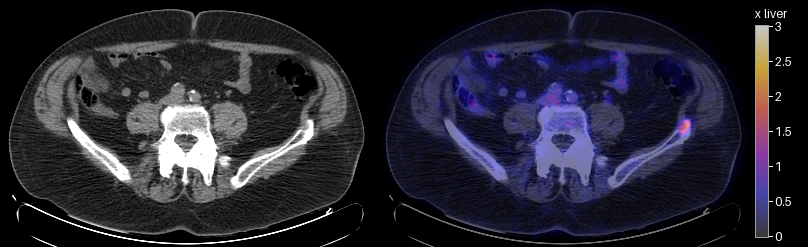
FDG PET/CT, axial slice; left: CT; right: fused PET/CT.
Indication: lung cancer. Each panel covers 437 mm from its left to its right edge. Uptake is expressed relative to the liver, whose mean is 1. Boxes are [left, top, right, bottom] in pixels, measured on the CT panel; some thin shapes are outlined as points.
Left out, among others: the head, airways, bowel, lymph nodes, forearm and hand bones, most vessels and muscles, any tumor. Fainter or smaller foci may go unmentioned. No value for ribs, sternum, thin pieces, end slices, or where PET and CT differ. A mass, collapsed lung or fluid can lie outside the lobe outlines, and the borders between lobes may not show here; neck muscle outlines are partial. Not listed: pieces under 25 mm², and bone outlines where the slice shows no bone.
Level of the iliac crests.
The left common iliac artery is at [188, 90, 200, 102]. Right common iliac artery: [171, 83, 184, 97]. Left common iliac vein: [174, 98, 182, 102]. The right common iliac vein is at [161, 96, 172, 104]. The left paraspinal muscles are at [191, 174, 228, 201], about 0.3 x liver. Right paraspinal muscles, [133, 165, 179, 200], about 0.3 x liver. Left gluteus medius, [256, 148, 303, 178], about 0.2 x liver. The right gluteus medius is at [80, 151, 105, 171]. Left psoas muscle, [214, 103, 244, 138], about 0.2 x liver. Right psoas muscle, [128, 103, 159, 134], about 0.2 x liver. Left iliac bone outline 310,122 312,135 304,143 262,166 241,186 236,187 232,183 231,180 244,164 278,150: about 0.5 x liver. Right iliac bone, outline 69,120 97,147 115,158 127,171 128,178 119,179 83,146 71,131, about 0.5 x liver. Sacrum at [221, 157, 227, 161]. The vertebra is at [152, 106, 213, 183], about 0.6 x liver.